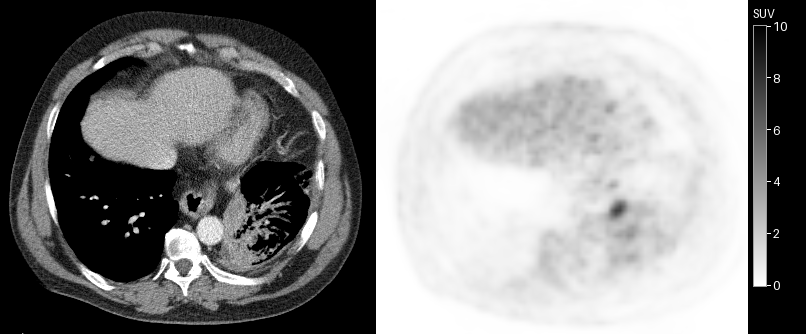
18F-FDG PET/CT, transverse slice; left: CT; right: PET, darker meaning more uptake.
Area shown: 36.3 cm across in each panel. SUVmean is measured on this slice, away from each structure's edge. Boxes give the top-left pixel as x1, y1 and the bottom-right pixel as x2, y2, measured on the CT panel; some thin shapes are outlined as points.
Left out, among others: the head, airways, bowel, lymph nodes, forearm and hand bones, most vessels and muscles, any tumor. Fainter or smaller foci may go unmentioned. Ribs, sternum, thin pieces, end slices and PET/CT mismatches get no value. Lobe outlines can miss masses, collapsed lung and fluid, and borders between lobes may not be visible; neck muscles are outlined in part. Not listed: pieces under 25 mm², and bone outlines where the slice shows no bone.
Level of the lung bases and upper abdomen.
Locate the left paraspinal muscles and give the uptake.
At x1=190 y1=278 x2=238 y2=303; mean SUV 0.7.
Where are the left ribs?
At x1=313 y1=112 x2=323 y2=139 and x1=316 y1=163 x2=322 y2=188 and x1=296 y1=214 x2=315 y2=251 and outline 203,255 219,271 233,277 252,280 252,282 238,283 218,279 202,264.
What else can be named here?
Upper lobe of the left lung: x1=219 y1=244 x2=230 y2=265
IVC: x1=149 y1=149 x2=175 y2=168; mean SUV 2.1
Middle lobe of the right lung: outline 121,58 132,58 137,62 119,66 96,85 86,97 77,128 52,140 59,112 73,89 102,67; mean SUV 0.5
Liver: x1=81 y1=67 x2=232 y2=166; mean SUV 2.5
Vertebrae (parts of two levels): outline 173,229 186,230 194,235 200,254 200,271 190,273 193,261 186,256 190,249 184,246 184,240 180,237 167,237 and x1=167 y1=264 x2=177 y2=274 and x1=166 y1=274 x2=198 y2=294
Heart muscle: x1=216 y1=103 x2=272 y2=166; mean SUV 1.8
Lower lobe of the left lung: outline 263,161 295,163 300,167 295,166 290,172 308,198 308,204 304,218 290,239 292,229 278,222 273,224 270,219 293,225 292,219 296,217 291,208 296,197 281,198 291,191 287,191 287,187 270,196 267,194 267,199 265,196 273,184 269,184 270,177 265,182 267,186 256,194 260,201 241,190 248,187 244,186 244,178
Right ribs: x1=47 y1=107 x2=58 y2=137 and x1=46 y1=186 x2=57 y2=223 and x1=157 y1=258 x2=168 y2=275 and x1=84 y1=269 x2=114 y2=290
Aorta: x1=196 y1=217 x2=223 y2=245; mean SUV 1.9
Lower lobe of the right lung: x1=50 y1=129 x2=177 y2=280; mean SUV 0.4
Right paraspinal muscles: x1=132 y1=281 x2=180 y2=308; mean SUV 1.0
Focal uptake in the lower chest or upper abdomen, left of the midline, at x1=233 y1=199 x2=253 y2=220: SUV up to 7.4 here. A focus of increased uptake lies in the lower chest or upper abdomen, left of the midline, at x1=239 y1=225 x2=255 y2=237; SUV up to 3.5 here.